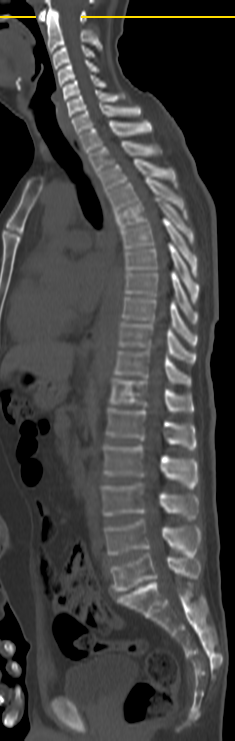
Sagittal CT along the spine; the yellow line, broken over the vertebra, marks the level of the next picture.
The line crosses the front arch of C1, the atlas.
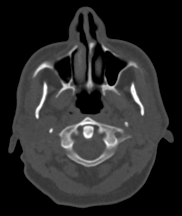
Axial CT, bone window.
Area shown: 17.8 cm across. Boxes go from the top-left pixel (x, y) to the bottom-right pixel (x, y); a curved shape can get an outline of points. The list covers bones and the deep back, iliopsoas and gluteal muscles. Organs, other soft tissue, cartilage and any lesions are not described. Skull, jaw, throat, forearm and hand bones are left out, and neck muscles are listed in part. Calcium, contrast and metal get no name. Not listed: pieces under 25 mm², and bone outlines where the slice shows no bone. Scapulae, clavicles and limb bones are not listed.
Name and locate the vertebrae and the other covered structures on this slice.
C1 vertebra at outline (86, 117) (122, 129) (130, 136) (115, 147) (106, 148) (105, 132) (100, 133) (95, 123) (85, 123) (76, 128) (76, 133) (70, 134) (73, 140) (71, 150) (63, 148) (60, 132) and (68, 151) to (113, 167). The part of C2 is at (83, 126) to (93, 137).